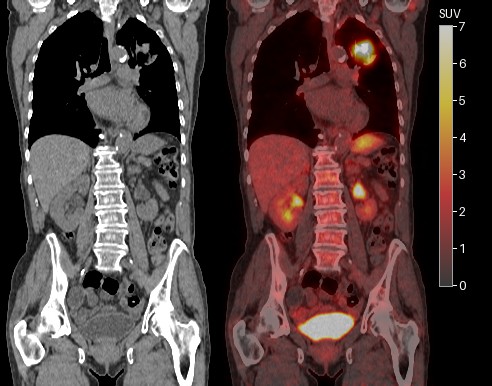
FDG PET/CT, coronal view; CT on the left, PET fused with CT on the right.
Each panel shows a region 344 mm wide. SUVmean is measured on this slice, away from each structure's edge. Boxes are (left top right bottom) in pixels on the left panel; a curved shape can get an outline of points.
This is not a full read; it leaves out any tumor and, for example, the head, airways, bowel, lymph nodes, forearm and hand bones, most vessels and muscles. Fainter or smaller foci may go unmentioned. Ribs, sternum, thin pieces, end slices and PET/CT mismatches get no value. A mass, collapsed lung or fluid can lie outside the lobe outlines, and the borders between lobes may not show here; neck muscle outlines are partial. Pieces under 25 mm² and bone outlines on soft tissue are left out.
The plane lies in the middle of the trunk.
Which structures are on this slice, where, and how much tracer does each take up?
| Structure | Location | Uptake |
|---|---|---|
| left adrenal | (127 154 134 160) | - |
| right adrenal | (86 159 89 170) | - |
| bladder | (76 311 135 340) | peak above the display maximum of SUV 7 |
| left kidney | (136 199 157 220) and (128 165 140 173) and (142 189 146 196) | mean SUV 2.5, above the liver |
| right kidney | (50 174 89 231) | mean SUV 2.3, above the liver |
| liver | (30 135 89 211) | mean SUV 1.8 |
| lower lobe of the left lung | (133 107 179 140) | mean SUV 0.5, well below the liver |
| lower lobe of the right lung | (29 94 97 145) | mean SUV 0.4, well below the liver |
| middle lobe of the right lung | (45 86 77 98) | - |
| upper lobe of the left lung | (116 19 177 111) | mean SUV 0.5, well below the liver |
| upper lobe of the right lung | (33 11 101 95) | mean SUV 0.3, well below the liver |
| pancreas | (138 157 150 166) | - |
| stomach with its contents | (132 133 163 155) | mean SUV 3.6, well above the liver |
| heart muscle | (129 103 148 128) | mean SUV 1.0, below the liver |
| left atrium | (90 86 132 119) | mean SUV 1.1, below the liver |
| left ventricle | (132 109 135 117) | - |
| aorta | (115 131 131 153) and (112 49 125 59) | mean SUV 1.3, below the liver |
| left iliac vein | outline 121,259 127,259 131,264 131,267 134,268 142,285 141,288 135,280 132,270 127,269 120,263 | - |
| right iliac vein | (86 259 90 263) | - |
| pulmonary artery | (78 77 107 91) and (118 66 129 78) | mean SUV 1.2, below the liver |
| right gluteus maximus | (16 289 22 304) | - |
| left gluteus medius | (177 251 200 314) | mean SUV 0.7 |
| right gluteus medius | (18 240 49 318) | mean SUV 0.7 |
| left gluteus minimus | (170 272 185 318) | mean SUV 0.6 |
| right gluteus minimus | outline 48,277 51,279 48,299 35,318 | mean SUV 0.7 |
| left iliopsoas muscle | outline 125,191 128,191 142,236 146,255 146,273 150,274 156,266 159,266 163,260 167,259 166,269 162,278 152,289 144,288 130,252 129,204 125,199 | mean SUV 0.9 |
| right psoas muscle | (76 191 93 256) | mean SUV 0.8 |
| right iliopsoas muscle | (61 245 75 276) | - |
| left iliac bone and acetabulum | outline 175,238 181,240 186,248 182,248 174,260 170,277 169,301 172,305 172,310 169,314 161,312 153,318 147,319 146,331 142,333 144,313 149,304 150,292 163,278 170,259 170,247 | mean SUV 1.1 |
| left ischiopubic ramus | (127 349 131 363) | - |
| right iliac bone and acetabulum | (41 232 70 334) | mean SUV 1.1 |
| right ischiopubic ramus | (78 349 84 363) | - |
| left clavicle | (141 0 147 5) | - |
| right clavicle | (67 0 73 3) | - |
| left femur | (151 311 199 385) | mean SUV 0.5 |
| right femur | (13 315 59 366) | mean SUV 0.3 |
| left humerus | (166 0 191 12) | mean SUV 0.3 |
| right humerus | (27 0 50 6) | mean SUV 0.4 |
| right scapula | (32 6 45 12) | - |
| vertebrae (parts of 9 levels) | (94 0 118 8) and (100 7 113 20) and (99 135 103 136) and (96 146 107 149) and (94 152 117 168) and (94 169 123 188) and (94 189 125 207) and (96 210 126 226) and (94 229 127 248) and (94 249 124 269) | mean SUV 2.2 |
| right ribs | (67 11 76 18) and (49 26 56 33) and (38 41 42 48) and (32 54 36 63) and (29 73 32 81) and (29 92 32 100) and (27 111 31 117) and (24 127 28 136) and (26 150 28 160) and (27 174 30 183) and (35 199 37 205) | - |
| left ribs | (136 15 145 21) and (156 30 162 36) and (167 47 171 53) and (173 64 176 70) and (175 82 178 91) and (177 99 182 110) and (179 116 183 125) and (182 133 184 143) and (182 154 184 164) and (182 178 184 186) | - |
On PET there is increased uptake at (133 184 145 198), in or next to the left kidney (peak above the display maximum of SUV 7). On PET there is increased uptake at (64 210 71 220) and (72 195 82 207), in or next to the right kidney (brightest of these: SUV up to 6.8 here).
A focus of increased uptake lies in the left lung field, in or next to the upper lobe of the left lung, at (131 39 157 66); peak above the display maximum of SUV 7.